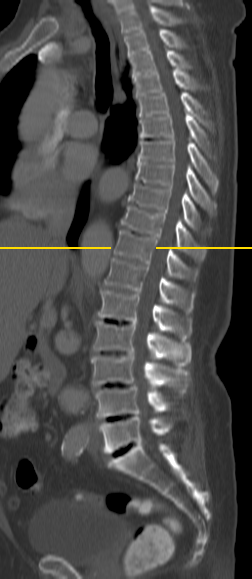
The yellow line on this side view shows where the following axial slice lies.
The line crosses the T11 vertebral body.
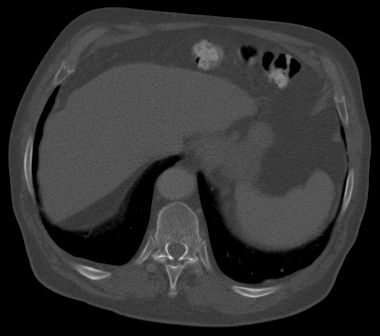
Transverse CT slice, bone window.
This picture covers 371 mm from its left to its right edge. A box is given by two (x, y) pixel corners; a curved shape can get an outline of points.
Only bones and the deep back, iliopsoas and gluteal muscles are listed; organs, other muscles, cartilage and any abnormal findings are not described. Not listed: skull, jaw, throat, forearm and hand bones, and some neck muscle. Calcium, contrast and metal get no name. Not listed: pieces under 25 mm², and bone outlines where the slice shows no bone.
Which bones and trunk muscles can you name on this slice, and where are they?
Part of T10 at outline (158, 260) (165, 260) (166, 264) (172, 266) (178, 264) (182, 266) (186, 261) (193, 263) (189, 262) (180, 270) (174, 284) (174, 291) (176, 292) (174, 294) (171, 294) (171, 281) (166, 267). T11 vertebra at (152, 203)-(200, 262) and (195, 266)-(202, 274). The left deep back muscles are at (180, 272)-(234, 308). The right deep back muscles are at (111, 267)-(165, 295). The right ribs are at (54, 61)-(73, 85) and (24, 139)-(33, 197) and (136, 238)-(153, 263) and (76, 264)-(110, 279). Left ribs: (334, 96)-(348, 125) and (341, 170)-(353, 215) and (200, 247)-(209, 267) and (231, 286)-(277, 297).